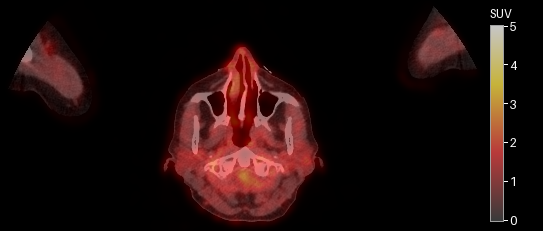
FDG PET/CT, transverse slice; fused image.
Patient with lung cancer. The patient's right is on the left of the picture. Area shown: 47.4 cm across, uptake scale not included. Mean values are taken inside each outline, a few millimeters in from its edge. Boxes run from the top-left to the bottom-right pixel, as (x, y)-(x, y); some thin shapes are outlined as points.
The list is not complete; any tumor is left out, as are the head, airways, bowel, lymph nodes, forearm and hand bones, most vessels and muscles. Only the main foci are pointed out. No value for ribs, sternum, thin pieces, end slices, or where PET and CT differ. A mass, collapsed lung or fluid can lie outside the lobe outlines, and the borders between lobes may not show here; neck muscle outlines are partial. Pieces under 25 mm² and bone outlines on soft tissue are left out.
Level of the upper cervical spine.
[{"structure": "cervical vertebrae (parts of two levels)", "location": "outline (244, 147) (279, 164) (283, 170) (276, 171) (271, 165) (267, 174) (261, 176) (253, 160) (244, 153) (236, 157) (230, 171) (223, 177) (205, 169) (208, 163) and (238, 155)-(249, 166)", "uptake": "mean SUV 1.5"}]